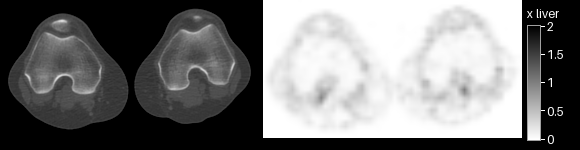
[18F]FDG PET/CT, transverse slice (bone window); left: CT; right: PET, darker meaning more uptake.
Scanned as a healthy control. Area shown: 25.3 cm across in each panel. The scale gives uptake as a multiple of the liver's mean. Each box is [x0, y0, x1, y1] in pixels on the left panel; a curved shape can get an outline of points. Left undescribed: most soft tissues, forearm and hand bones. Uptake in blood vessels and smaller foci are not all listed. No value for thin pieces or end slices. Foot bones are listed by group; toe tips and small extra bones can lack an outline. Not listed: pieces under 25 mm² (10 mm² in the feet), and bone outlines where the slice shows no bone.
Level of the knees.
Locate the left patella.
At [192, 14, 201, 21].
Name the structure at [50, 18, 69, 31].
Right patella.
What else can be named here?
Left femur: [158, 24, 234, 90]; mean uptake 0.1 times the liver's
Right femur: [25, 32, 101, 95]; mean uptake 0.1 times the liver's